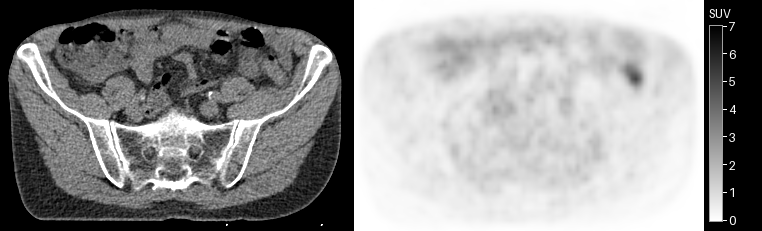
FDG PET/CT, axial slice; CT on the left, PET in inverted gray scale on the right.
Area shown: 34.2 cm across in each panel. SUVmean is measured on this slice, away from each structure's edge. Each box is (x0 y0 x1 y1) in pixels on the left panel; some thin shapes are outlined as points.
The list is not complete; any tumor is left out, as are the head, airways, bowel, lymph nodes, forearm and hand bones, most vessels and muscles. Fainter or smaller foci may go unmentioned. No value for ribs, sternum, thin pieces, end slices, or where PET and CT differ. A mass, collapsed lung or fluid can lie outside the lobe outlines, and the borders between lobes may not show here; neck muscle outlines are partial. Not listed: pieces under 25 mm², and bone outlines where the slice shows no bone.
The slice passes through the pelvis.
Left iliac artery at (209 91 218 99). Right iliac artery: (133 91 145 103). The left iliac vein is at (201 100 218 116). Right iliac vein at (127 104 140 116). The left deep back muscles are at (184 187 212 203), SUVmean 0.6. Right deep back muscles (135 187 168 203): SUVmean 0.6. The left gluteus maximus is at outline 301,148 306,150 305,158 285,186 241,203 226,201 227,194 271,170, SUVmean 0.6. Right gluteus maximus outline 39,144 54,151 73,170 123,191 128,196 128,203 93,200 62,186 45,164 39,153: SUVmean 0.6. Left gluteus medius, outline 326,76 332,76 335,87 320,123 298,143 276,152 263,169 250,170 250,157 264,130 294,113, SUVmean 0.7. The right gluteus medius is at outline 18,77 88,140 95,161 91,169 82,169 67,160 36,132 25,115 16,89, SUVmean 0.6. The right gluteus minimus is at (24 67 54 104). Left iliopsoas (219 64 305 116): SUVmean 0.7. Right iliopsoas, (47 65 134 116), SUVmean 0.7. Left ilium outline 315,44 328,48 331,53 329,63 294,104 285,112 270,116 258,127 240,178 231,186 222,184 222,161 235,138 236,122 257,119 285,107 303,86 310,50: SUVmean 1.2. Right ilium outline 29,42 37,45 55,92 70,107 111,124 112,144 123,168 120,187 102,170 84,120 65,110 45,92 29,64 19,58 19,48: SUVmean 1.1. Sacrum, (112 111 235 190), SUVmean 1.2.
There is also increased uptake at (276 72 285 82) (peak SUV 5.0 in this picture), outside the named organs.